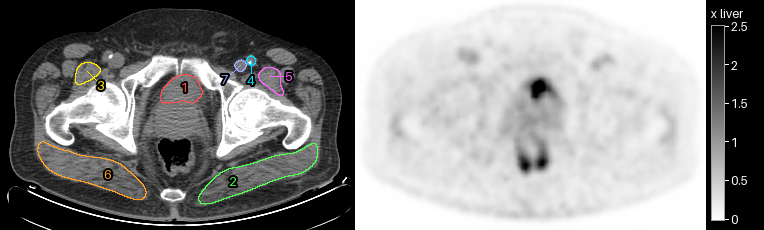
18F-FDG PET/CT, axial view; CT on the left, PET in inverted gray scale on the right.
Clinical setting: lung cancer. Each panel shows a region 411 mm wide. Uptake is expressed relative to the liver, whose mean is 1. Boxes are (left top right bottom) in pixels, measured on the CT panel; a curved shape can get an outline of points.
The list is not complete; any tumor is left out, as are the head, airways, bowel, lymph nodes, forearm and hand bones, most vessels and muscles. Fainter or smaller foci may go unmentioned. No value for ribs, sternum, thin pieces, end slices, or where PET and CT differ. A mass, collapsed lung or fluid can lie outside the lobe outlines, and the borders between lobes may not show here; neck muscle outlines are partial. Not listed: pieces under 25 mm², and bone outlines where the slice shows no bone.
Pelvis.
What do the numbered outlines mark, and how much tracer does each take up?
1: bladder, peak above the display maximum of 2.5 x liver
2: left gluteus maximus, about 0.2 x liver
3: right iliopsoas muscle, about 0.3 x liver
4: left femoral artery
5: left iliopsoas muscle, about 0.2 x liver
6: right gluteus maximus, about 0.3 x liver
7: left femoral vein
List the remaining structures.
Right femoral artery: (104 52 111 60)
Right femoral vein: (111 53 123 66)
Left pelvic bone: outline 184,60 202,60 218,76 239,84 242,87 231,98 230,110 238,122 259,128 261,134 218,157 217,150 223,131 220,94 207,87 195,72 182,68; about 0.4 x liver
Right acetabulum, superior pubic ramus and ischium: outline 157,56 173,59 175,64 169,60 169,70 133,95 131,135 135,152 132,153 99,131 96,126 115,119 127,106 121,81 142,70; about 0.5 x liver
Coccyx or lowest sacrum: (161 189 183 200)
Left femur: (229 88 310 148); about 0.3 x liver
Right femur: (45 82 125 144); about 0.4 x liver
On PET there is increased uptake at (176 80 192 97), in or next to the bladder (peak above the display maximum of 2.5 x liver).
There is increased uptake outside the named organs at (167 159 173 169) and (183 158 190 166) (brightest of these: peak above the display maximum of 2.5 x liver).